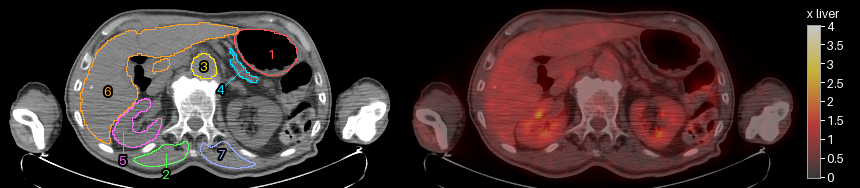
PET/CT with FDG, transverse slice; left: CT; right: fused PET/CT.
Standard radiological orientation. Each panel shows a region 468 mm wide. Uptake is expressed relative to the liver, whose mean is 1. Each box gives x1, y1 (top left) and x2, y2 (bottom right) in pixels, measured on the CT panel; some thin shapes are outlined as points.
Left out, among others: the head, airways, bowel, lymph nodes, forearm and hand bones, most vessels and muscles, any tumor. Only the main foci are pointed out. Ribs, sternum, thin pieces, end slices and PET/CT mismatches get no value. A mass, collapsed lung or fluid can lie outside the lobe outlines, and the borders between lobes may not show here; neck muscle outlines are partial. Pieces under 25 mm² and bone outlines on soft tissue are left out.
Abdomen.
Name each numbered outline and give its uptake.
1: stomach, mean uptake 0.2 times the liver's
2: right deep back muscles, mean uptake 0.4 times the liver's
3: aorta, mean uptake 0.9 times the liver's
4: pancreas
5: right kidney, mean uptake 1.4 times the liver's
6: liver, mean uptake on this slice 1.0 times the whole liver's mean
7: left deep back muscles, mean uptake 0.3 times the liver's
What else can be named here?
Left adrenal gland: x1=228 y1=77 x2=242 y2=89
Left kidney: x1=226 y1=97 x2=281 y2=147; mean uptake 1.1 times the liver's
Portal and splenic vein: x1=215 y1=44 x2=224 y2=55
Left humerus: x1=343 y1=101 x2=385 y2=137; mean uptake 0.2 times the liver's
Right humerus: x1=13 y1=108 x2=43 y2=147; mean uptake 0.3 times the liver's
Vertebra: x1=164 y1=83 x2=225 y2=143; mean uptake 0.6 times the liver's
Right ribs: x1=81 y1=55 x2=89 y2=69 and x1=74 y1=80 x2=80 y2=90 and x1=75 y1=111 x2=81 y2=126 and x1=99 y1=144 x2=112 y2=152 and x1=142 y1=144 x2=154 y2=151
Left ribs: x1=315 y1=74 x2=321 y2=84 and x1=320 y1=93 x2=325 y2=102 and x1=312 y1=121 x2=319 y2=135 and x1=281 y1=149 x2=294 y2=155 and x1=241 y1=150 x2=255 y2=156
Increased uptake in or close to the right kidney lies at x1=133 y1=111 x2=138 y2=117; peak uptake 2.2 times the liver's mean.